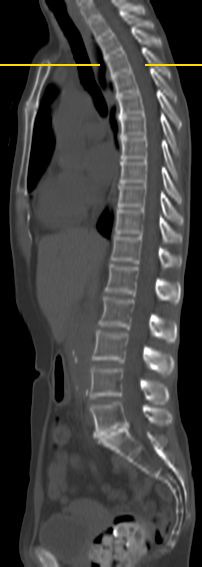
Sagittal CT along the spine; the yellow line, broken over the vertebra, marks the level of the next picture.
The slice is at T4.
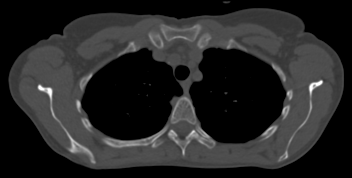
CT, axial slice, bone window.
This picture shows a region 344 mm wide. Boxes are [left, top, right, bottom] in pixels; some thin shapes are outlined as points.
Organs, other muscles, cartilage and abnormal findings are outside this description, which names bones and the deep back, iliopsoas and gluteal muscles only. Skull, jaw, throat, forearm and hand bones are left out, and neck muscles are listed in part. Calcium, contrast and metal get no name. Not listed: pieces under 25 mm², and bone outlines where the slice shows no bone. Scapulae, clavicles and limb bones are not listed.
Anatomy:
T4 vertebra: [171, 96, 196, 125] and [168, 135, 190, 154]
Part of T5: [186, 130, 213, 148] and [152, 139, 162, 146] and [168, 130, 176, 137]
Left 1st rib: [227, 39, 247, 50]
Left 2nd rib: [271, 64, 284, 81]
Left 3rd rib: [287, 90, 292, 100]
Left 4th rib: [282, 105, 289, 120]
Left 5th rib: [196, 123, 214, 145] and [260, 125, 276, 140]
Right 1st rib: [117, 42, 138, 55]
Right 2nd rib: [80, 73, 92, 90]
Right 3rd rib: [77, 101, 81, 112]
Right 4th rib: [82, 118, 92, 130]
Right 5th rib: outline 169,123 166,132 152,143 119,147 111,146 103,141 106,138 117,141 149,138
Sternum: [159, 25, 202, 41]
Left deep back muscles: [188, 144, 212, 158]
Right deep back muscles: [153, 142, 179, 158]